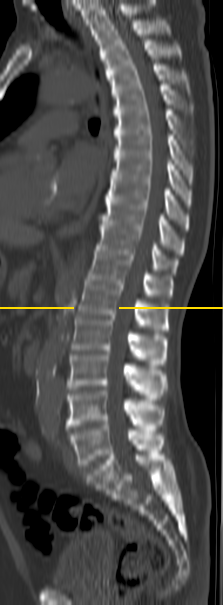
Sagittal CT along the spine; the yellow line, broken over the vertebra, marks the level of the next picture.
The line crosses the L1 vertebral body.
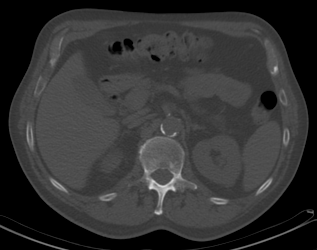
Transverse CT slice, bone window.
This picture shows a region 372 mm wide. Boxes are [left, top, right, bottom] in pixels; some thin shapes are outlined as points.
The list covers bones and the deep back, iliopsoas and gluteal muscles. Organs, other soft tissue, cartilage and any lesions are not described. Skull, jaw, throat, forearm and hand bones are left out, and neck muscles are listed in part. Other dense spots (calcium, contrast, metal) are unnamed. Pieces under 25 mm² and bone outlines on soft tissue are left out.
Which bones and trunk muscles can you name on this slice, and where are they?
Labeled structures:
- L1 vertebra: [140, 137, 196, 214]
- Left 9th rib: [279, 90, 287, 105]
- Left 10th rib: [283, 129, 289, 145]
- Left 11th rib: [256, 179, 271, 194]
- Left 12th rib: [210, 198, 227, 204]
- Right 9th rib: [34, 77, 44, 95]
- Right 10th rib: [27, 123, 32, 149]
- Right 11th rib: [50, 179, 67, 193]
- Right 12th rib: [99, 193, 116, 200]
- Left deep back muscles: [166, 193, 234, 225]
- Right deep back muscles: [90, 192, 153, 222]
- Right psoas: [134, 165, 138, 171]